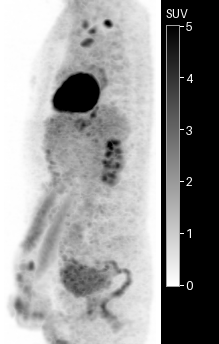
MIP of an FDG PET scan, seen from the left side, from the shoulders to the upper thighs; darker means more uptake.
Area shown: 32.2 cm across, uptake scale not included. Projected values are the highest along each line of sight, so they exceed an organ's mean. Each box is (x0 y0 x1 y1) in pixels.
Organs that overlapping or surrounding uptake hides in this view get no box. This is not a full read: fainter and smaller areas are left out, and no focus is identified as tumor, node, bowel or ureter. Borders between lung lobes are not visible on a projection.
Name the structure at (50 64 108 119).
Heart, peak over SUV 5, where the scale ends.
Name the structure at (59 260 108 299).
Urinary bladder, peak SUV 3.9 in this picture.
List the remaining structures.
Kidney region: (95 130 125 189); peak over SUV 5, where the scale ends
Liver: (41 99 131 186); projected value about SUV 2.1
There is a focus of increased uptake at the level of the chest (peak over SUV 5, where the scale ends), at (103 20 112 27). Focal uptake at the level of the chest, at (87 28 95 34): peak SUV 3.9 in this picture. A focus of increased uptake lies at the level of the chest, at (79 37 93 47); peak SUV 3.9 in this picture. A focus of increased uptake lies at the level of the chest, at (81 20 88 29); peak SUV 3.5 in this picture.